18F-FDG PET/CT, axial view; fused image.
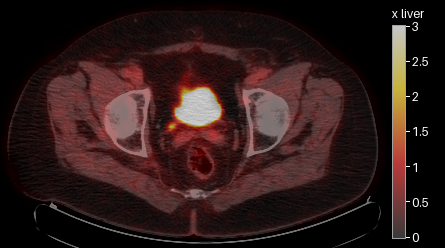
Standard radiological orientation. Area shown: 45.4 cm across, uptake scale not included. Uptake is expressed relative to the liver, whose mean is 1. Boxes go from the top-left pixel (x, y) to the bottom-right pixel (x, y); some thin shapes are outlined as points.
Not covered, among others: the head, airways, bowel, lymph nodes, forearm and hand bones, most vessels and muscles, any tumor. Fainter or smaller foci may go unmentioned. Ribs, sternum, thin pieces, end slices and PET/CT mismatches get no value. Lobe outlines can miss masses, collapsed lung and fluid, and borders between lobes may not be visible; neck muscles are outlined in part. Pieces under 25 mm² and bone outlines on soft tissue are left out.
Pelvis.
Structures:
Bladder: (176, 91) to (218, 124); peak above the display maximum of 3 x liver
Left external iliac or femoral artery: (258, 69) to (267, 78)
Right external iliac or femoral artery: (120, 69) to (129, 78)
Left external iliac or femoral vein: (244, 74) to (258, 87)
Right external iliac or femoral vein: (130, 73) to (142, 85)
Left gluteus maximus: outline (320, 147) (326, 148) (326, 159) (317, 176) (225, 208) (219, 209) (214, 205) (215, 196) (243, 177); about 0.3 x liver
Right gluteus maximus: outline (64, 146) (101, 155) (149, 177) (175, 199) (174, 206) (170, 210) (161, 209) (120, 186) (67, 166) (60, 156); about 0.4 x liver
Left gluteus medius: (295, 99) to (337, 152); about 0.3 x liver
Right gluteus medius: (48, 94) to (89, 148); about 0.4 x liver
Left gluteus minimus: outline (310, 94) (316, 97) (313, 111) (304, 127) (288, 142) (286, 135); about 0.3 x liver
Right gluteus minimus: outline (82, 102) (101, 125) (108, 142) (97, 137) (81, 118); about 0.4 x liver
Left iliopsoas muscle: (259, 67) to (302, 91); about 0.3 x liver
Right iliopsoas muscle: (91, 68) to (128, 92); about 0.5 x liver
Left iliac bone and acetabulum: (243, 88) to (288, 156); about 0.2 x liver
Right iliac bone and acetabulum: (106, 89) to (150, 156); about 0.3 x liver
Coccyx or lowest sacrum: (182, 190) to (216, 197)
Left femur: (256, 99) to (286, 130); about 0.1 x liver
Right femur: (105, 100) to (137, 134); about 0.2 x liver